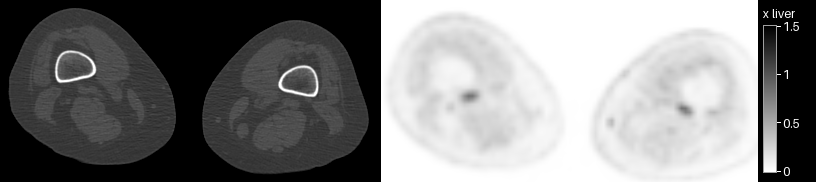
18F-FDG PET/CT, axial view (bone window); left: CT; right: PET, darker meaning more uptake.
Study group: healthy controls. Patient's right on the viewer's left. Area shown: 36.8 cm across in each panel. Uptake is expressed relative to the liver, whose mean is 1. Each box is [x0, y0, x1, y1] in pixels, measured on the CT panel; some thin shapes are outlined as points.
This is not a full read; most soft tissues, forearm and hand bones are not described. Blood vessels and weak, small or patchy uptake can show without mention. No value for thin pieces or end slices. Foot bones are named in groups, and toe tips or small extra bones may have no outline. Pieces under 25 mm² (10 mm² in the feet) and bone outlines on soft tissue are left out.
The slice passes through the thighs.
| Structure | Location | Uptake |
|---|---|---|
| left femur | [278, 65, 318, 97] | mean uptake 0.2 times the liver's |
| right femur | [55, 50, 96, 82] | mean uptake 0.1 times the liver's |